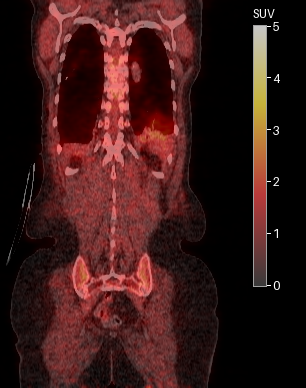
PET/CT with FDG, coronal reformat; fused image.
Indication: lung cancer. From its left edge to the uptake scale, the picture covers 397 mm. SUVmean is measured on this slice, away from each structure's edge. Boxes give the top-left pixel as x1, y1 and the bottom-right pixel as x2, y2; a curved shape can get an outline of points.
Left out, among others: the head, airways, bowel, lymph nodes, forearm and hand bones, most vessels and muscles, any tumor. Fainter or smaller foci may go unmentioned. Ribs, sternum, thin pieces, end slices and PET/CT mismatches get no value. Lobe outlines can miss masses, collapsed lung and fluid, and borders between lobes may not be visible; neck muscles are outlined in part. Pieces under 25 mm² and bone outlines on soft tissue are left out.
The plane lies in the back part of the trunk.
Outlined structures:
Lower lobe of the left lung: x1=130 y1=62 x2=173 y2=134 and x1=129 y1=51 x2=133 y2=59; mean SUV 0.7
Lower lobe of the right lung: x1=57 y1=49 x2=103 y2=143; mean SUV 0.6
Upper lobe of the left lung: x1=130 y1=28 x2=170 y2=81; mean SUV 0.4
Upper lobe of the right lung: x1=61 y1=24 x2=101 y2=74; mean SUV 0.5
Spleen: x1=148 y1=139 x2=169 y2=158
Aorta: x1=130 y1=58 x2=142 y2=85
Left paraspinal muscles: x1=115 y1=159 x2=155 y2=273 and x1=119 y1=9 x2=134 y2=27; mean SUV 1.0
Right paraspinal muscles: x1=69 y1=167 x2=111 y2=275 and x1=99 y1=7 x2=114 y2=27; mean SUV 1.0
Left gluteus maximus: x1=123 y1=268 x2=176 y2=387; mean SUV 0.8
Right gluteus maximus: x1=43 y1=264 x2=96 y2=387; mean SUV 0.8
Left iliac bone: x1=137 y1=253 x2=151 y2=295; mean SUV 1.9
Right iliac bone: x1=73 y1=255 x2=88 y2=297; mean SUV 1.9
Sacrum: x1=83 y1=266 x2=141 y2=297; mean SUV 1.5
Left scapula: outline 158,13 165,21 173,21 180,15 184,15 183,20 172,30 174,48 172,48 171,30 161,21
Right scapula: outline 50,4 54,4 61,15 67,15 78,7 72,18 67,16 61,21 61,33 57,50 55,50 55,43 60,28 57,19 49,10; mean SUV 1.3
Vertebrae (parts of 16 levels): x1=115 y1=9 x2=117 y2=12 and x1=115 y1=19 x2=118 y2=25 and x1=99 y1=24 x2=133 y2=38 and x1=107 y1=37 x2=112 y2=46 and x1=119 y1=37 x2=124 y2=46 and x1=106 y1=56 x2=125 y2=70 and x1=106 y1=71 x2=125 y2=85 and x1=106 y1=86 x2=124 y2=100 and x1=105 y1=103 x2=111 y2=111 and x1=118 y1=103 x2=124 y2=113 and x1=104 y1=118 x2=108 y2=128 and x1=118 y1=118 x2=122 y2=128 and x1=102 y1=133 x2=124 y2=162 and x1=102 y1=156 x2=105 y2=164 and x1=120 y1=156 x2=123 y2=166 and x1=111 y1=167 x2=114 y2=177 and x1=113 y1=187 x2=114 y2=201 and x1=111 y1=206 x2=115 y2=218 and x1=111 y1=227 x2=114 y2=233 and x1=110 y1=240 x2=114 y2=246 and x1=110 y1=253 x2=112 y2=260; mean SUV 1.8
Right ribs: x1=73 y1=17 x2=100 y2=27 and x1=64 y1=34 x2=70 y2=42 and x1=100 y1=36 x2=105 y2=44 and x1=104 y1=51 x2=107 y2=61 and x1=59 y1=54 x2=64 y2=61 and x1=104 y1=67 x2=106 y2=76 and x1=57 y1=73 x2=60 y2=83 and x1=104 y1=82 x2=106 y2=91 and x1=54 y1=96 x2=57 y2=104 and x1=101 y1=101 x2=104 y2=108 and x1=52 y1=118 x2=55 y2=125 and x1=98 y1=120 x2=102 y2=126 and x1=94 y1=142 x2=100 y2=151 and x1=56 y1=144 x2=60 y2=153 and x1=65 y1=167 x2=75 y2=175
Left ribs: x1=133 y1=21 x2=160 y2=29 and x1=126 y1=37 x2=131 y2=44 and x1=165 y1=43 x2=169 y2=50 and x1=124 y1=52 x2=127 y2=61 and x1=170 y1=60 x2=173 y2=68 and x1=126 y1=67 x2=127 y2=74 and x1=172 y1=81 x2=173 y2=89 and x1=125 y1=84 x2=128 y2=93 and x1=172 y1=101 x2=176 y2=111 and x1=124 y1=101 x2=128 y2=110 and x1=124 y1=120 x2=128 y2=125 and x1=174 y1=126 x2=178 y2=134 and x1=127 y1=144 x2=137 y2=156 and x1=168 y1=154 x2=171 y2=162 and x1=155 y1=172 x2=164 y2=177